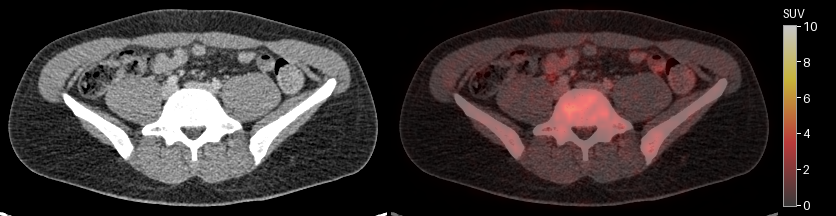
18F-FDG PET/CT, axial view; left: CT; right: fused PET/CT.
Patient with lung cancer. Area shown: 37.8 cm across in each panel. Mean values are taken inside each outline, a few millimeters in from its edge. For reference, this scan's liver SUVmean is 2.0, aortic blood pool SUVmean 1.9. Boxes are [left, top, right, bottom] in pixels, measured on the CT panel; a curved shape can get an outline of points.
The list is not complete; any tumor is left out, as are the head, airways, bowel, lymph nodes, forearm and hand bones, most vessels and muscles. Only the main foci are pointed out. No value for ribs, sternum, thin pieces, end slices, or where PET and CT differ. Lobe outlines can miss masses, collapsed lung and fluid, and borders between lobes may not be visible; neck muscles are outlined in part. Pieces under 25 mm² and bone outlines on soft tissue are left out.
Level of the iliac crests.
The left iliac artery is at [213, 79, 221, 88]. Right iliac artery at [167, 75, 178, 84]. Left iliac vein at [187, 81, 216, 94]. Right iliac vein at [160, 84, 175, 97]. Left deep back muscles, [200, 144, 250, 180], SUVmean 0.6. Right deep back muscles, [136, 141, 190, 181], SUVmean 0.7. The left gluteus medius is at outline 316,105 318,111 303,128 278,148 271,148 274,139 285,127, SUVmean 0.8. The right gluteus medius is at [79, 119, 107, 141]. Left iliopsoas, [220, 73, 304, 123], SUVmean 0.6. Right psoas, [106, 76, 162, 120], SUVmean 0.8. Right iliacus: [91, 107, 119, 123]. Left ilium outline 331,78 335,79 335,86 330,94 277,132 256,163 250,149 251,138 265,125 306,101: SUVmean 1.6. The right ilium is at outline 62,93 126,133 132,144 129,157 123,157 113,141 95,124 74,114 63,100, SUVmean 1.5. Vertebra, [142, 90, 241, 158], SUVmean 2.7.